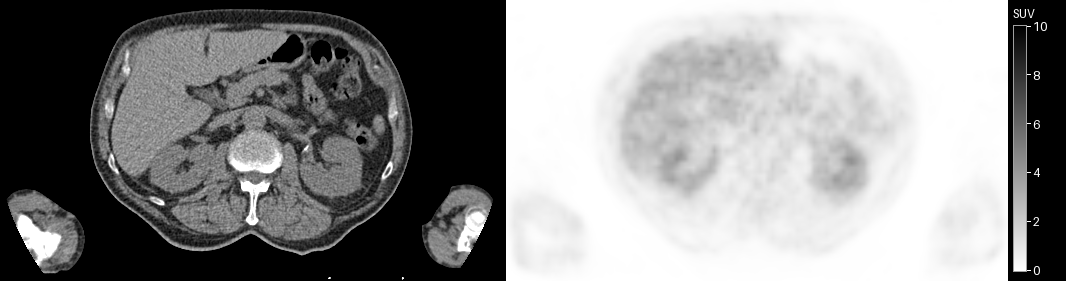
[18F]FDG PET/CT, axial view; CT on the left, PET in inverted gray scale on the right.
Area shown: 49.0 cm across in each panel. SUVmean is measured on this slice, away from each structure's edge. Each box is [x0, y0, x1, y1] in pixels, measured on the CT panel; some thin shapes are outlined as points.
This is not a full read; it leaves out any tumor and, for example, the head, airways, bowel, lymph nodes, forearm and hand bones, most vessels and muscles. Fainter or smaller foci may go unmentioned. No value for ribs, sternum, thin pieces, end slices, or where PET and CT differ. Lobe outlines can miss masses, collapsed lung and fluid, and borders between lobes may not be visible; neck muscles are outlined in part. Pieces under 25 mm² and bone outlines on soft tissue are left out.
The slice passes through the abdomen.
Structures:
- Left kidney: [300, 136, 362, 197]; SUVmean 2.9
- Right kidney: [149, 144, 213, 192]; SUVmean 2.9
- Liver: [111, 30, 287, 175]; SUVmean 2.4
- Pancreas: [226, 68, 288, 106]; SUVmean 2.0
- Spleen: [374, 118, 382, 130]
- Stomach: [243, 34, 307, 70]; SUVmean 0.7
- Aorta: [242, 107, 265, 127]; SUVmean 1.8
- Inferior vena cava: [217, 111, 237, 124]
- Left deep back muscles: [258, 191, 325, 237]; SUVmean 0.7
- Right deep back muscles: [177, 191, 245, 231]; SUVmean 0.7
- Left psoas: [283, 145, 297, 183]; SUVmean 0.6
- Right psoas: [209, 147, 225, 180]; SUVmean 0.9
- Right humerus: [18, 216, 36, 235] and [48, 234, 59, 250]
- Vertebra: [232, 158, 279, 172] and outline 243,182 250,182 254,185 260,182 267,184 267,189 257,193 254,204 254,215 257,220 253,224 246,220 251,211 251,195 248,190 242,189
- Right ribs: [108, 153, 117, 172] and [151, 196, 164, 204]
- Left rib: [382, 162, 391, 178]
Increased uptake in or close to the left kidney lies at [340, 158, 347, 163]; peak SUV 4.3 in this picture. Increased uptake in or close to the right kidney lies at [169, 154, 175, 160]; peak SUV 4.2 in this picture.